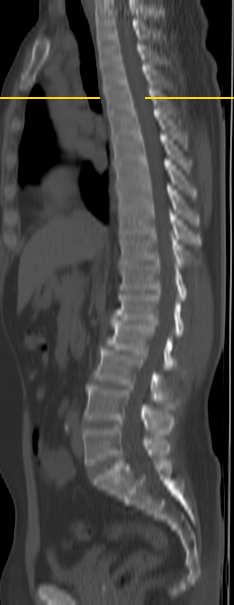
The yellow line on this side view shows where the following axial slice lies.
The line runs through the body of T5.
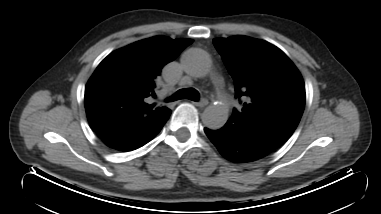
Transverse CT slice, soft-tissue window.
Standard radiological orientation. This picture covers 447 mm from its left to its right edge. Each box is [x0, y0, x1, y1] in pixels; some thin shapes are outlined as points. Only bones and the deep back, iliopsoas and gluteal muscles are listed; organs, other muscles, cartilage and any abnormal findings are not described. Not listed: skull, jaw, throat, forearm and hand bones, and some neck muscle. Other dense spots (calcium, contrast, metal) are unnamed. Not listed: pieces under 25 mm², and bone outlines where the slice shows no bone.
| Structure | Location |
|---|---|
| T5 | [165, 103, 205, 156] |
| left rib 3 | [266, 38, 288, 54] |
| left rib 4 | [306, 82, 311, 105] |
| left rib 5 | [271, 131, 298, 161] |
| right rib 3 | [93, 49, 111, 66] |
| right rib 4 | [77, 85, 83, 102] |
| right rib 5 | [82, 123, 94, 143] |
| right rib 6 | outline 166,127 168,130 165,136 149,151 123,161 107,159 113,154 132,152 141,148 160,135 |
| sternum | [188, 26, 209, 37] |
| left scapula | outline 321,137 328,137 330,141 324,146 313,145 309,147 298,159 282,165 269,173 274,167 297,158 311,143 |
| right scapula | outline 49,132 58,134 64,138 77,154 104,167 110,174 107,174 98,165 76,155 64,142 51,142 45,136 |
| left paraspinal muscles | [184, 149, 214, 174] |
| right paraspinal muscles | [147, 147, 175, 176] |